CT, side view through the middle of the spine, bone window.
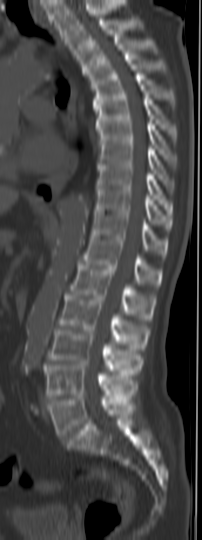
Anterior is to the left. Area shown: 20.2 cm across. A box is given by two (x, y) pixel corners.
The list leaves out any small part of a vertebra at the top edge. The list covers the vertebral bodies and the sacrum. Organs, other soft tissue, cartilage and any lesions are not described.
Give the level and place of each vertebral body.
Vertebral bodies, top to bottom:
C7: (46, 0)-(64, 16) (only partly shown)
T1: (56, 13)-(77, 31)
T2: (66, 30)-(91, 51)
T3: (80, 45)-(102, 69)
T4: (89, 60)-(115, 84)
T5: (96, 80)-(123, 99)
T6: (97, 100)-(128, 119)
T7: (100, 120)-(132, 139)
T8: (101, 145)-(132, 164)
T9: (100, 165)-(132, 185)
T10: (96, 190)-(130, 214)
T11: (93, 215)-(126, 239)
T12: (86, 240)-(121, 266)
L1: (74, 265)-(111, 299)
L2: (61, 295)-(100, 329)
L3: (49, 330)-(92, 361)
L4: (45, 365)-(84, 394)
L5: (50, 400)-(86, 434)
Sacrum and coccyx: (67, 415)-(167, 524)